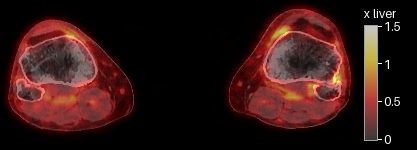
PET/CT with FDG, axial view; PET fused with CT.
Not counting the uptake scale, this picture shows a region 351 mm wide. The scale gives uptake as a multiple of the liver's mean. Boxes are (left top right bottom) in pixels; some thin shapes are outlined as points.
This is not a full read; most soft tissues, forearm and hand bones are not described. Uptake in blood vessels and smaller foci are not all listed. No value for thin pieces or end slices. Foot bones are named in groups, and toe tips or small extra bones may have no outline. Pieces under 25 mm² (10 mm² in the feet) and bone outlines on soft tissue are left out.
At or near the knees.
Left fibula at (314 79 342 98). The right fibula is at (16 79 44 100), mean uptake 0.2 times the liver's. Left tibia (265 31 342 84): mean uptake 0.1 times the liver's outside the focus. Right tibia (19 34 96 86): mean uptake 0.1 times the liver's outside the focus.
Focal uptake in the left knee region, next to the left tibia, at (271 27 287 37): peak uptake 1.3 times the liver's mean. A focus of increased uptake lies at the edge of the left tibia, at (332 73 340 83); peak uptake 1.2 times the liver's mean. A focus of increased uptake lies in the left knee region, next to the left tibia, at (308 84 315 87); peak uptake 1.0 times the liver's mean. Focal uptake at the edge of the right tibia, at (66 31 76 37): peak uptake 0.9 times the liver's mean. Blood vessels and other physiologic uptake can look like this, as can disease.